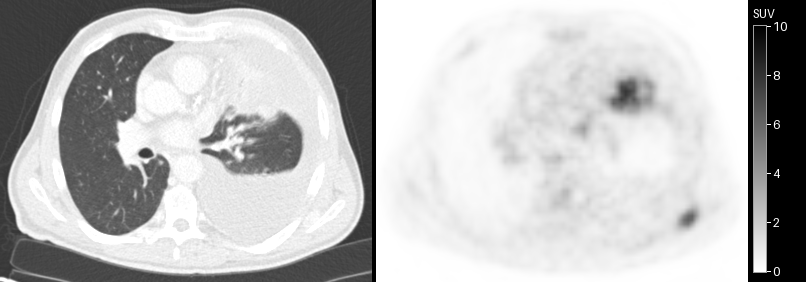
FDG PET/CT, axial slice (lung window); left: CT; right: PET, darker meaning more uptake.
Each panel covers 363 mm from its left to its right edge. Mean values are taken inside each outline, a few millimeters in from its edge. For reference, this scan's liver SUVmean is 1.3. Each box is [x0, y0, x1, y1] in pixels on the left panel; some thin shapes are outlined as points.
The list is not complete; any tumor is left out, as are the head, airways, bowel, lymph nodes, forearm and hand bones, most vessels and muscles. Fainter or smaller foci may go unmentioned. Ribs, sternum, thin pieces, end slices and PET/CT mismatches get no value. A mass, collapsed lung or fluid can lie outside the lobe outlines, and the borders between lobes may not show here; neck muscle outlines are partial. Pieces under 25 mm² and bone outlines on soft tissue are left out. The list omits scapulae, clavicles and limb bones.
Chest.
The left lower lobe is at [201, 112, 292, 175], SUVmean 0.6, below the liver. The right lower lobe is at [75, 155, 169, 234], SUVmean 0.5, well below the liver. Right middle lobe: outline 133,110 131,117 121,120 117,124 118,140 115,148 105,140 105,130 115,118 126,115. Left upper lobe, [248, 119, 304, 176] and [210, 106, 263, 137], SUVmean 0.5, well below the liver. Right upper lobe [59, 33, 172, 201]: SUVmean 0.3, well below the liver. The left atrium is at [162, 119, 195, 145], SUVmean 1.0, below the liver. The right atrium is at [136, 73, 147, 97]. Aorta [144, 81, 181, 114] and [173, 155, 203, 181]: SUVmean 1.2, similar to the liver. Main pulmonary artery [165, 55, 209, 91]: SUVmean 1.1, below the liver. Pulmonary artery, [124, 135, 146, 151], SUVmean 1.7, above the liver. Left deep back muscles [182, 241, 223, 262]: SUVmean 0.7. Right deep back muscles, [135, 238, 172, 258], SUVmean 0.7. Sternum: [171, 25, 213, 40]. The vertebrae (parts of two levels) are at [145, 188, 208, 243] and [174, 247, 178, 259], SUVmean 1.7. Right ribs: [85, 41, 103, 54] and [51, 101, 61, 126] and [53, 161, 64, 188] and [155, 212, 161, 222] and outline 79,223 86,224 104,235 124,238 137,236 145,229 147,231 141,236 140,242 105,243 91,238. Left ribs at [276, 42, 284, 49] and [318, 98, 328, 137] and [309, 166, 323, 194] and [199, 214, 205, 221] and outline 293,223 297,223 295,228 274,248 264,252 250,252 239,248 254,247 264,243.
A focus of increased uptake lies in the chest, left of the midline, next to the left upper lobe, at [237, 75, 279, 114]; peak SUV 7.8 in this picture. There is a focus of increased uptake in the chest, left of the midline (peak SUV 6.1 in this picture), at [301, 207, 322, 228].